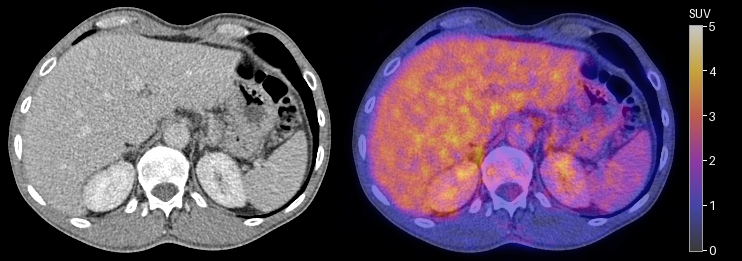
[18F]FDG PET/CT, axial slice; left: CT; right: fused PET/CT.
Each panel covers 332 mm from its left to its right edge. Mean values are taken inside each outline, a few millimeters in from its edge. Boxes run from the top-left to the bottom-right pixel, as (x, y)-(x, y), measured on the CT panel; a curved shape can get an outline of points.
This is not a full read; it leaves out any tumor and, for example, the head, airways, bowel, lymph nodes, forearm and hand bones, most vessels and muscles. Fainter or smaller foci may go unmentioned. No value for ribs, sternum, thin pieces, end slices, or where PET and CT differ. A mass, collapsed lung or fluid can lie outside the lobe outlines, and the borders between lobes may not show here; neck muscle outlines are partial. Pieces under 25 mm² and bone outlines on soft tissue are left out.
Lower chest and upper abdomen.
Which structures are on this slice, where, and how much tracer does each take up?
On this slice:
Left adrenal: (199, 132)-(211, 148)
Right adrenal: (122, 145)-(138, 151)
Left kidney: (196, 152)-(246, 207); mean SUV 2.6
Right kidney: (82, 160)-(134, 211); mean SUV 2.9
Liver: (24, 34)-(238, 216); mean SUV 2.9
Lower lobe of the left lung: outline (272, 61) (294, 61) (311, 92) (317, 118) (315, 157) (312, 125) (303, 95) (286, 72)
Upper lobe of the left lung: (250, 34)-(294, 60)
Pancreas: (210, 120)-(220, 133)
Spleen: (246, 131)-(306, 211); mean SUV 2.0
Stomach with its contents: (226, 72)-(277, 156); mean SUV 1.9
Aorta: (164, 123)-(189, 147); mean SUV 2.0
IVC: (126, 120)-(155, 144); mean SUV 2.8
Portal or splenic vein: (132, 78)-(143, 90)
Left paraspinal muscles: (172, 208)-(243, 241); mean SUV 0.9
Right paraspinal muscles: (96, 212)-(161, 239); mean SUV 0.9
Vertebra: (138, 148)-(188, 216) and (142, 206)-(146, 214); mean SUV 2.2
Right ribs: (41, 58)-(55, 74) and (21, 97)-(31, 111) and (15, 134)-(20, 156) and (29, 186)-(44, 204) and (126, 199)-(136, 212) and (70, 218)-(88, 227)
Left ribs: (303, 71)-(315, 88) and (318, 109)-(323, 124) and (316, 146)-(323, 168) and (192, 193)-(206, 207) and (287, 194)-(303, 210) and (246, 218)-(262, 224)